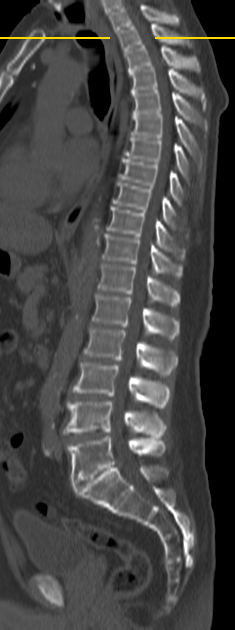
Sagittal CT along the spine; the yellow line, broken over the vertebra, marks the level of the next picture.
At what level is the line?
Level: T2.
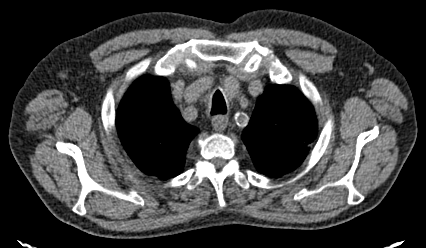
Transverse CT slice, soft-tissue window.
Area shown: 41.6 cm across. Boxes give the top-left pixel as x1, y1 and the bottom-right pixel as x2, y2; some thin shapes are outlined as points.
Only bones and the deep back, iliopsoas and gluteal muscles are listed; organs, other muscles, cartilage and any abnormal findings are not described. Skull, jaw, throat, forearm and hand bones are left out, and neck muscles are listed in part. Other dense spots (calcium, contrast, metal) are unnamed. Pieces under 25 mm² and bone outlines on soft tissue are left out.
Labeled structures:
T2 vertebra: x1=201 y1=133 x2=234 y2=158 and outline 233,166 237,168 231,174 227,174 222,181 223,205 221,205 209,176 201,174 198,167 201,169 212,167 218,173 222,172 224,167 227,172
Part of T3: x1=235 y1=172 x2=248 y2=188 and x1=187 y1=172 x2=200 y2=188 and x1=199 y1=163 x2=211 y2=168 and x1=226 y1=161 x2=235 y2=171
Left 1st rib: x1=270 y1=67 x2=291 y2=83
Left 2nd rib: x1=300 y1=76 x2=320 y2=101
Left 3rd rib: outline 327,122 329,122 329,135 322,154 308,171 289,182 309,165 313,149 320,140 and x1=246 y1=171 x2=275 y2=188
Right 1st rib: x1=155 y1=67 x2=171 y2=74
Right 2nd rib: x1=127 y1=61 x2=148 y2=78
Right 3rd rib: x1=102 y1=93 x2=114 y2=131 and x1=170 y1=168 x2=195 y2=186
Sternum: x1=191 y1=40 x2=252 y2=63
Left clavicle: x1=244 y1=54 x2=261 y2=72
Right clavicle: x1=185 y1=59 x2=195 y2=68
Left scapula: outline 374,127 378,133 361,148 353,175 353,186 362,196 360,201 349,203 348,190 342,185 327,185 318,192 295,198 303,189 317,190 345,175 353,163 358,136
Right scapula: outline 58,142 77,146 88,173 104,188 126,195 134,191 142,204 93,190 84,199 85,212 74,211 80,194 77,165 71,156 58,150
Left deep back muscles: x1=224 y1=179 x2=252 y2=203
Right deep back muscles: x1=181 y1=181 x2=214 y2=206